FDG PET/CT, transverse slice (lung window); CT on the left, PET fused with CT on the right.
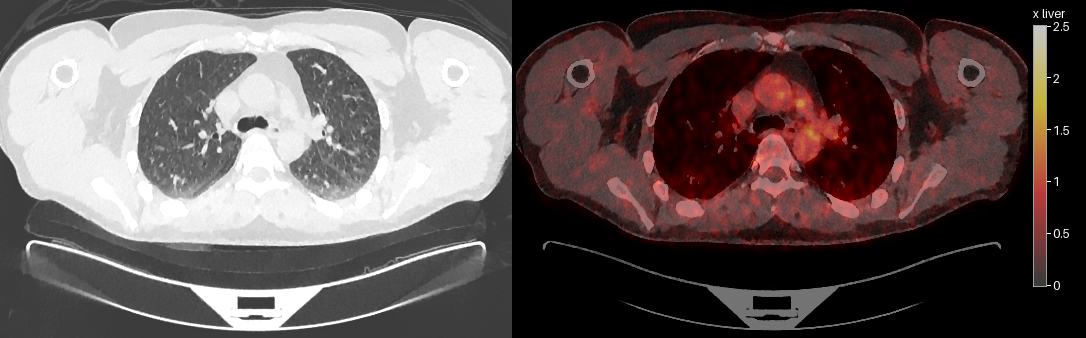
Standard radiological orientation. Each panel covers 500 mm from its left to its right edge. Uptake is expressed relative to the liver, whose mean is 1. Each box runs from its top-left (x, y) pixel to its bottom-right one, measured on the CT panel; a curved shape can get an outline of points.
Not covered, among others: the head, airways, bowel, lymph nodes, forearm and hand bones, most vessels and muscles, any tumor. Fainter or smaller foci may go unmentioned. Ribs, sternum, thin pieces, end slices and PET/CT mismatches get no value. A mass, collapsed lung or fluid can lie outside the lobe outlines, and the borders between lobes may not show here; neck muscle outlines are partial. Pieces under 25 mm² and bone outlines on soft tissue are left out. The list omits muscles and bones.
The slice passes through the chest.
| Structure | Location | Uptake |
|---|---|---|
| left lower lobe | (290, 152) to (360, 202) | mean uptake 0.4 times the liver's |
| right lower lobe | outline (239, 147) (231, 168) (220, 179) (195, 197) (181, 198) (208, 181) | - |
| left upper lobe | (287, 47) to (381, 188) | mean uptake 0.2 times the liver's |
| right upper lobe | (136, 49) to (257, 198) | mean uptake 0.2 times the liver's |
| aorta | (239, 74) to (275, 108) and (278, 130) to (304, 160) | mean uptake 0.9 times the liver's |
| pulmonary artery | (280, 90) to (307, 130) | - |